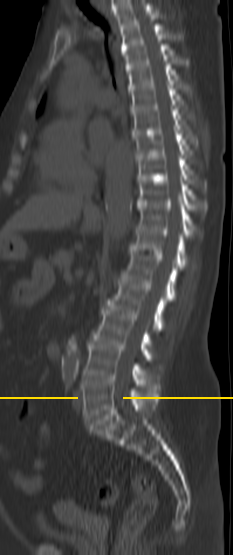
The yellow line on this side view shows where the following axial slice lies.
The line runs through the body of L5.
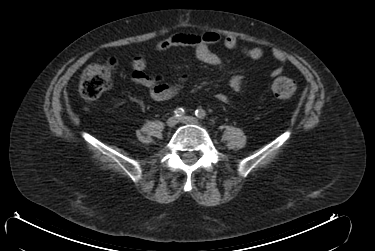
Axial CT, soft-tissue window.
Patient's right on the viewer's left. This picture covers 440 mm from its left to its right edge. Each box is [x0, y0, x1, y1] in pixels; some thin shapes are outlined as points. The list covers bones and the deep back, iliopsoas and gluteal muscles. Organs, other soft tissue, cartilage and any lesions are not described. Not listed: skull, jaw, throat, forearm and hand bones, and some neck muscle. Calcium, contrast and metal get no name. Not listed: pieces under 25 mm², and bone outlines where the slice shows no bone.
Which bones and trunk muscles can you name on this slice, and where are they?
L5 vertebra at outline 187,125 203,129 215,150 223,156 208,165 201,164 195,168 189,175 190,188 185,190 187,173 182,168 169,165 172,154 186,166 192,166 204,153 199,149 173,149 168,144 176,131. The left ilium is at outline 287,132 287,138 278,147 245,175 241,174 239,168 243,160. Right ilium at outline 84,134 136,162 140,177 134,181 113,159 86,140. The left deep back muscles are at [194, 173, 239, 204]. The right deep back muscles are at [141, 166, 183, 201]. The right gluteus medius is at outline 89,148 112,159 121,168 124,175 120,176 96,162 90,156. The left psoas is at [222, 127, 244, 148]. The right psoas is at [139, 121, 163, 143].